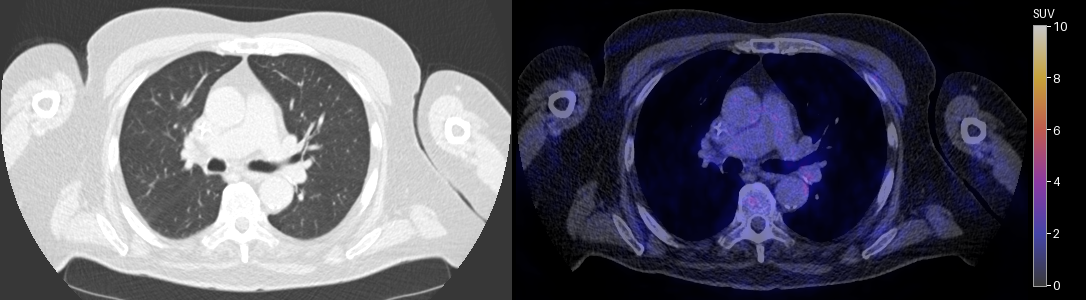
18F-FDG PET/CT, axial slice (lung window); CT on the left, PET fused with CT on the right.
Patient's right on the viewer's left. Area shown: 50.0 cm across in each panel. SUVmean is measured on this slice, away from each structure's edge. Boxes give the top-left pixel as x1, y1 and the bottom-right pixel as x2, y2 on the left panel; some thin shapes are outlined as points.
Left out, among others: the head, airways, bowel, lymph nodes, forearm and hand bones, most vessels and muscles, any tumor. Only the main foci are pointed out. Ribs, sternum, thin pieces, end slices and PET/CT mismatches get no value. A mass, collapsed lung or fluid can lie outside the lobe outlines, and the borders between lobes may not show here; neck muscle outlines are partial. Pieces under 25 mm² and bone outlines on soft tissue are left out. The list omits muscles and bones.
The slice passes through the chest.
Structures:
Left lower lobe: x1=268 y1=173 x2=364 y2=240; SUVmean about 0.6
Right lower lobe: x1=144 y1=174 x2=227 y2=240; SUVmean about 0.5
Left upper lobe: x1=248 y1=54 x2=370 y2=178; SUVmean about 0.4
Right upper lobe: x1=118 y1=51 x2=240 y2=218; SUVmean about 0.4
Aorta: x1=206 y1=87 x2=243 y2=126 and x1=258 y1=176 x2=293 y2=209; SUVmean about 1.8
Pulmonary artery: outline 254,93 270,99 277,139 287,154 287,164 303,167 305,178 302,181 292,181 284,175 281,165 264,155 260,147 240,155 221,156 208,152 212,140 243,121 249,96; SUVmean about 1.9